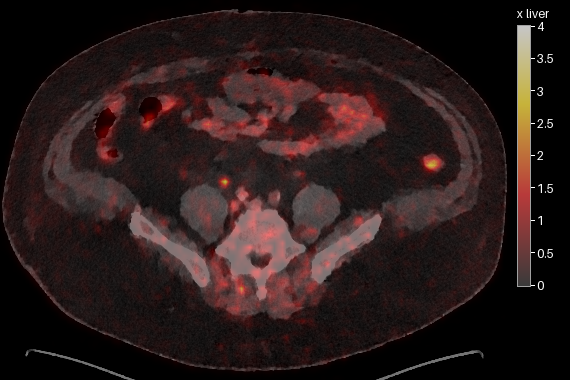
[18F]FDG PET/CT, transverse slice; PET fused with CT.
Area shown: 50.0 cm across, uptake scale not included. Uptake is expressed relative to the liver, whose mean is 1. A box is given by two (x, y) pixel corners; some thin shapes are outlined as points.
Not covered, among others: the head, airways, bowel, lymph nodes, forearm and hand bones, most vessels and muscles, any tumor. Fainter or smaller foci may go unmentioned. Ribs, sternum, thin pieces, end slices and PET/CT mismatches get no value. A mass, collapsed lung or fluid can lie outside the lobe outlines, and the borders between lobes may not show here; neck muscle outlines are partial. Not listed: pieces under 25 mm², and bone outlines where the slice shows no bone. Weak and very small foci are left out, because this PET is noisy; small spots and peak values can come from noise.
Lower abdomen, at the iliac crests.
| Structure | Location | Uptake |
|---|---|---|
| left iliac artery | (269, 190)-(280, 204) | - |
| right iliac artery | (235, 188)-(247, 201) | - |
| left iliac vein | (246, 199)-(262, 209) | - |
| right iliac vein | (231, 200)-(239, 210) | - |
| left paraspinal muscles | (269, 273)-(313, 315) | about 0.6 x liver |
| right paraspinal muscles | (209, 270)-(256, 312) | about 0.7 x liver |
| right gluteus medius | outline (141, 240) (176, 257) (187, 270) (187, 276) (180, 280) (156, 258) (141, 252) (137, 246) | about 0.2 x liver |
| left psoas muscle | (292, 187)-(336, 236) | about 0.2 x liver |
| left iliopsoas muscle | (326, 234)-(336, 241) | - |
| right psoas muscle | (183, 187)-(227, 235) | about 0.3 x liver |
| right iliacus muscle | outline (152, 216) (160, 217) (167, 225) (183, 231) (193, 240) (194, 246) (177, 243) (164, 235) (155, 226) | about 0.2 x liver |
| left iliac bone | outline (378, 213) (383, 218) (377, 234) (336, 258) (326, 277) (316, 284) (310, 272) (315, 256) (346, 239) | about 0.4 x liver |
| right iliac bone | outline (133, 210) (148, 219) (176, 246) (197, 253) (203, 259) (209, 273) (205, 288) (199, 288) (186, 265) (162, 245) (130, 231) (129, 219) | about 0.4 x liver |
| vertebra | (216, 212)-(304, 298) | about 0.6 x liver |
There is also increased uptake at (427, 161)-(436, 167) (up to 2.8 x liver), outside the named organs.